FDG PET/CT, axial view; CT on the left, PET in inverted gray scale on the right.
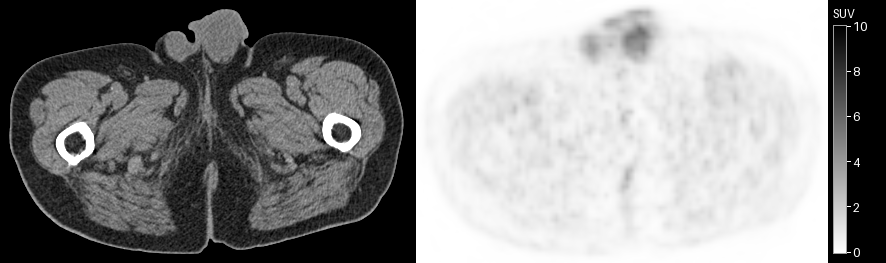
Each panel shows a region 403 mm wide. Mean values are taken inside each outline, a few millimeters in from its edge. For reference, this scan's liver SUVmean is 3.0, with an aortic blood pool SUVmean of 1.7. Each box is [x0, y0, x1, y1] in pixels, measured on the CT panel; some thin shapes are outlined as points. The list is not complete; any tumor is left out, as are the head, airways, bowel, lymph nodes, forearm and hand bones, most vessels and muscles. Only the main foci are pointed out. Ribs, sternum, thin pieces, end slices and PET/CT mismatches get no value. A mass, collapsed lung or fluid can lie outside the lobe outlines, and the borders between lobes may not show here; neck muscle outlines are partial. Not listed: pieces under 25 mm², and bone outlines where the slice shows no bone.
Upper thighs.
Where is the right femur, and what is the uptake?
At [56, 122, 94, 165]; SUVmean about 0.7.
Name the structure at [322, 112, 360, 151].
Left femur, SUVmean about 0.9.
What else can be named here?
Left gluteus maximus: [256, 162, 352, 227]; SUVmean about 0.8
Right gluteus maximus: [77, 174, 167, 230]; SUVmean about 0.8
There is a focus of increased uptake in the region below the hip bones, near the midline (peak SUV 5.5 in this picture), at [210, 27, 230, 44].